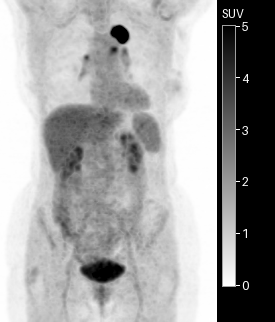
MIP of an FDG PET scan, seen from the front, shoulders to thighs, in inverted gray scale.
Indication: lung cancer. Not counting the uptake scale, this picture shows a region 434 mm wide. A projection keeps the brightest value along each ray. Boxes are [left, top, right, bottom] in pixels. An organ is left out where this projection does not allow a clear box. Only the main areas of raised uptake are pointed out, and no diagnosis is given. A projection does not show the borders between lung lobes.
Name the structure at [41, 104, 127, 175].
Liver, projected value about SUV 2.9.
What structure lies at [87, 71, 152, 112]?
Heart, peak SUV 2.9 in this picture.
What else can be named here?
Left kidney: [115, 131, 144, 178]; peak SUV 4.3 in this picture
Right kidney: [55, 148, 85, 184]; peak SUV 4.3 in this picture
Urinary bladder: [79, 258, 125, 285]; peak above SUV 5, the top of the scale
Spleen: [128, 113, 160, 156]; projected value about SUV 2.3
Focal uptake in the left lung field, in or next to the left upper lobe, at [109, 25, 128, 43]: peak above SUV 5, the top of the scale.